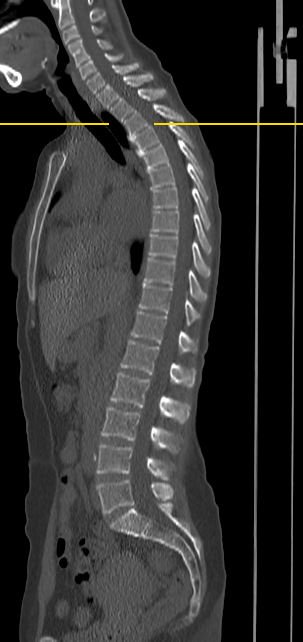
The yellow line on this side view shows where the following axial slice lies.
The line runs through the body of T3.
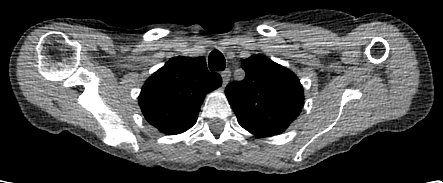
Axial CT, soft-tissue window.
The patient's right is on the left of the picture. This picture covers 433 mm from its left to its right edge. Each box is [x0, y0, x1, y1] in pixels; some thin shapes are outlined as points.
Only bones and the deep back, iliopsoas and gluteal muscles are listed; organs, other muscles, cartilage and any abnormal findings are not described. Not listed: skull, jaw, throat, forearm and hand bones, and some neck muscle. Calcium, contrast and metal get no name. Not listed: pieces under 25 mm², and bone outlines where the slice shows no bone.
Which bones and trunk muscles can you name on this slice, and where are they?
Anatomy:
T3 vertebra: [203, 93, 230, 117]
Part of T4: [186, 123, 245, 145]
Left 1st rib: [272, 56, 288, 65]
Left 2nd rib: [300, 78, 310, 88]
Left 3rd rib: [305, 100, 311, 112]
Left 4th rib: [269, 132, 294, 143] and [230, 117, 249, 135]
Right 1st rib: [149, 62, 163, 72]
Right 2nd rib: [132, 89, 139, 99]
Right 3rd rib: [134, 115, 140, 125]
Right 4th rib: outline 201,116 203,118 202,126 186,139 167,143 158,142 163,136 186,132
Left clavicle: [257, 25, 276, 36]
Right clavicle: [143, 29, 168, 40]
Left humerus: [365, 37, 389, 63]
Right humerus: [36, 31, 80, 80]
Left scapula: outline 346,89 356,89 360,92 360,96 345,103 335,123 304,148 299,160 295,159 300,149 337,117 341,98
Right scapula: outline 78,66 100,75 97,93 123,122 119,124 133,133 136,149 128,142 105,142 104,131 97,120 78,102 83,88 63,84 63,80
Left deep back muscles: [223, 141, 243, 156]
Right deep back muscles: [189, 140, 214, 157]